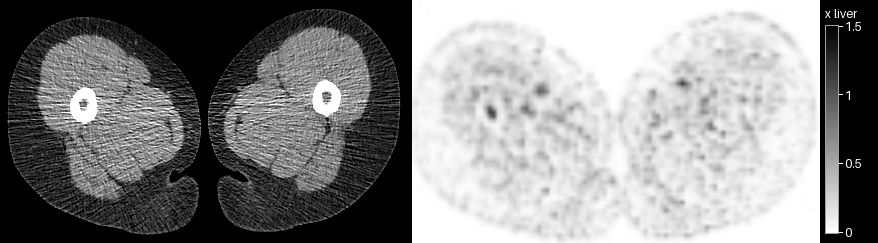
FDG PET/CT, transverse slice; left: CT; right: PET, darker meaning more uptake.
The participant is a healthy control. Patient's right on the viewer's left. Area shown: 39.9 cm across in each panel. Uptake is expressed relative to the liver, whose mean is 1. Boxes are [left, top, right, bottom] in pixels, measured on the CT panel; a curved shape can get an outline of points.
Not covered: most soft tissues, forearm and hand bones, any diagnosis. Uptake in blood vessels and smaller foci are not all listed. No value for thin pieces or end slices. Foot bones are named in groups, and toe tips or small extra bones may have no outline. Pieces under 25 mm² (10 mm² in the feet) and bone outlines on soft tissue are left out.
Thighs.
Anatomy and uptake:
- Left gluteus maximus: [306, 137, 339, 186]; mean uptake 0.1 times the liver's
- Right gluteus maximus: [72, 150, 111, 193]; mean uptake 0.2 times the liver's
- Left femur: [312, 79, 340, 116]; mean uptake 0.2 times the liver's
- Right femur: [70, 87, 97, 123]; mean uptake 0.4 times the liver's